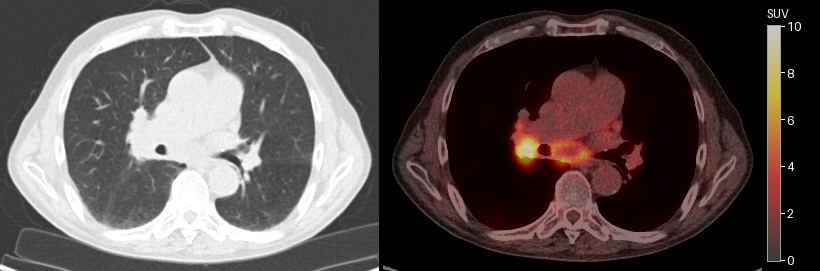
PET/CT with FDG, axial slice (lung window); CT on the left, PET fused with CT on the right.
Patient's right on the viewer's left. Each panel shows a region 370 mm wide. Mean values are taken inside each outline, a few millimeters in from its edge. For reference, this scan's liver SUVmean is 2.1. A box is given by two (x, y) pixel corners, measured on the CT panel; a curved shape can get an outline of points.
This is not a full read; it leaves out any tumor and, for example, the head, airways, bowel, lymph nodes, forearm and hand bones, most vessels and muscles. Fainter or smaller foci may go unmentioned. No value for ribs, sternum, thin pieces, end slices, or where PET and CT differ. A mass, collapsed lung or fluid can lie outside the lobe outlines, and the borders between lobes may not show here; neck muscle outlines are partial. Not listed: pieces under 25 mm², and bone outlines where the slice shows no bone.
The slice passes through the chest.
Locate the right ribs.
At (94, 34)-(125, 52) and (59, 82)-(70, 112) and (56, 137)-(64, 166) and (65, 185)-(84, 221) and outline (168, 202) (171, 203) (170, 214) (149, 237) (119, 240) (106, 235) (111, 231) (130, 230) (150, 223) (162, 213).
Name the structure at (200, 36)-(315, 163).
Left upper lobe, SUVmean about 0.3, well below the liver.
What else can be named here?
Right lower lobe: (88, 159)-(182, 229); SUVmean about 0.6, well below the liver
Right scapula: outline (25, 161) (34, 164) (43, 171) (44, 177) (57, 199) (52, 197) (25, 169) (23, 164)
Left deep back muscles: (194, 234)-(233, 252); SUVmean about 0.9
Right deep back muscles: (150, 233)-(184, 249); SUVmean about 0.7
Vertebrae (parts of two levels): (154, 171)-(224, 240) and (182, 230)-(195, 243); SUVmean about 1.3
Aorta: (168, 70)-(206, 107) and (208, 165)-(238, 195); SUVmean about 1.6, below the liver
Left ribs: (264, 34)-(293, 60) and (311, 91)-(319, 121) and (313, 144)-(323, 169) and (297, 185)-(313, 220) and outline (211, 204) (217, 215) (232, 227) (258, 233) (273, 231) (279, 236) (261, 242) (231, 239) (210, 215)
Sternum: (172, 21)-(213, 35)
Pulmonary artery: (147, 71)-(241, 143) and (247, 151)-(259, 167); SUVmean about 1.7, below the liver
Right upper lobe: (63, 37)-(209, 210); SUVmean about 0.3, well below the liver
Left lower lobe: (214, 161)-(310, 230); SUVmean about 0.4, well below the liver
Left scapula: outline (349, 157) (352, 158) (350, 168) (334, 184) (326, 199) (317, 206) (318, 200) (329, 187) (333, 173)
There is a focus of increased uptake in the right lung field, in or next to the right upper lobe (peak SUV 9.2 in this picture), at (130, 122)-(156, 168). A focus of increased uptake lies in the chest, near the midline, next to the pulmonary artery and the right lower lobe, at (164, 140)-(209, 168); peak SUV 6.2 in this picture.